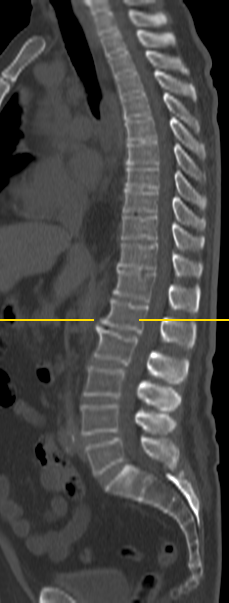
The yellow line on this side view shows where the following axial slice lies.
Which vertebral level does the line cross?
Level: L1.
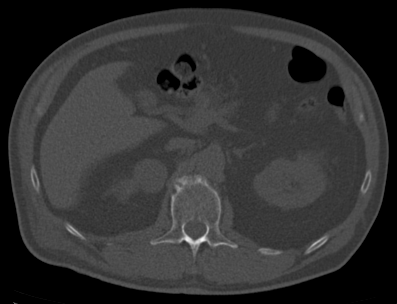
CT, axial slice, bone window.
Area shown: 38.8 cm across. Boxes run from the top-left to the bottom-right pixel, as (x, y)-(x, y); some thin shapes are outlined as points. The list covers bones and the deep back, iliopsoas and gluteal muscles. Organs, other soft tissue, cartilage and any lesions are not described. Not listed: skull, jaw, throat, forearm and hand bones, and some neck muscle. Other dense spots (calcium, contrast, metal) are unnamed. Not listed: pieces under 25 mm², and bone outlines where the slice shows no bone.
[{"structure": "L1 vertebra", "location": "(150, 176)-(237, 255)"}, {"structure": "left 10th rib", "location": "(361, 170)-(371, 192)"}, {"structure": "left 11th rib", "location": "(306, 235)-(328, 252)"}, {"structure": "left 12th rib", "location": "(260, 249)-(282, 254)"}, {"structure": "right 10th rib", "location": "(30, 165)-(38, 191)"}, {"structure": "right 11th rib", "location": "(66, 222)-(85, 238)"}, {"structure": "left deep back muscles", "location": "(200, 247)-(283, 280)"}, {"structure": "right deep back muscles", "location": "(109, 247)-(189, 275)"}, {"structure": "right psoas", "location": "(158, 205)-(166, 226)"}]